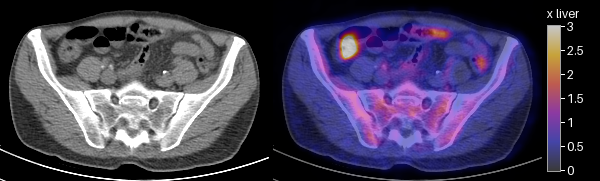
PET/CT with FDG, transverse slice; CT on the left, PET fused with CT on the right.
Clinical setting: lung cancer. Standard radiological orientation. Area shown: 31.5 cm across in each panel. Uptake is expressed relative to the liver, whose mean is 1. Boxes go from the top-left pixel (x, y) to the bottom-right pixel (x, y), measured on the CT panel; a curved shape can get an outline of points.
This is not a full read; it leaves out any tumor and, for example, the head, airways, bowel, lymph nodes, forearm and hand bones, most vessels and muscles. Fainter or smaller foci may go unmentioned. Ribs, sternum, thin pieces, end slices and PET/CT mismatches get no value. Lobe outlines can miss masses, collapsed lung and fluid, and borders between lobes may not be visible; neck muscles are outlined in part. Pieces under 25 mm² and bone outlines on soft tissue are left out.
Pelvis.
Left iliac artery at (171, 55) to (182, 61). Right iliac artery at (103, 58) to (111, 67). Left iliac vein at (157, 75) to (173, 86). The right iliac vein is at (101, 70) to (114, 82). The left deep back muscles are at (137, 146) to (156, 157). Right deep back muscles (106, 140) to (127, 156): mean uptake 0.6 times the liver's. The left gluteus maximus is at (172, 131) to (220, 155), mean uptake 0.5 times the liver's. Right gluteus maximus, outline (43, 123) (75, 135) (91, 152) (81, 153) (67, 146) (48, 133) (43, 128), mean uptake 0.5 times the liver's. The left gluteus medius is at outline (246, 62) (250, 63) (254, 73) (254, 85) (248, 96) (223, 121) (203, 132) (188, 136) (187, 132) (195, 120) (237, 87), mean uptake 0.4 times the liver's. Right gluteus medius outline (19, 61) (25, 63) (39, 86) (72, 115) (77, 125) (75, 130) (61, 127) (35, 109) (17, 81) (16, 67): mean uptake 0.5 times the liver's. Left gluteus minimus at outline (240, 53) (242, 55) (241, 72) (237, 83) (229, 92) (215, 98) (230, 80). Right gluteus minimus at outline (29, 47) (33, 51) (40, 73) (53, 93) (41, 86) (32, 75). The left iliopsoas is at (172, 61) to (218, 92), mean uptake 0.4 times the liver's. Right iliopsoas, (52, 57) to (101, 90), mean uptake 0.6 times the liver's. Left ilium outline (235, 37) (244, 43) (237, 52) (229, 80) (192, 120) (179, 142) (162, 150) (161, 143) (184, 95) (203, 93) (217, 81): mean uptake 1.0 times the liver's. Right ilium, outline (35, 29) (39, 30) (51, 72) (57, 81) (67, 89) (85, 92) (87, 104) (97, 119) (102, 147) (88, 143) (74, 114) (40, 71) (33, 44) (27, 37), mean uptake 1.1 times the liver's. The sacrum is at (85, 82) to (181, 149), mean uptake 1.2 times the liver's.
Further areas of uptake in the abdomen or pelvis: (67, 34) to (84, 58); peak over 3 x liver, where the scale ends.